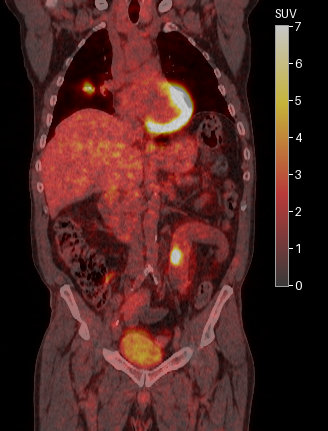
18F-FDG PET/CT, coronal reformat; PET fused with CT.
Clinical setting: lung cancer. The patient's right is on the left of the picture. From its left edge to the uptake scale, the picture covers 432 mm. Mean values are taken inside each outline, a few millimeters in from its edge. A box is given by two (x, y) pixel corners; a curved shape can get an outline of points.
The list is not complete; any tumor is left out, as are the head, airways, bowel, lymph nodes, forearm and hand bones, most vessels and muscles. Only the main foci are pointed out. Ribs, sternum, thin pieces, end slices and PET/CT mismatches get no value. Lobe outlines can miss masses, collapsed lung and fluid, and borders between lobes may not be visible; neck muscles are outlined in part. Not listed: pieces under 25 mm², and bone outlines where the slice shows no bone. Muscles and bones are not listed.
The plane lies in the middle of the trunk.
On this slice:
- Left adrenal gland: (165, 180)-(175, 200); SUVmean 2.0
- Liver: (41, 109)-(142, 218); SUVmean 2.5
- Left lower lobe: (194, 88)-(232, 121) and (159, 139)-(166, 140); SUVmean 0.6
- Right lower lobe: outline (61, 88) (71, 88) (72, 90) (74, 90) (75, 93) (77, 94) (78, 96) (80, 96) (82, 97) (83, 99) (95, 99) (96, 101) (101, 101) (102, 103) (107, 103) (106, 105) (107, 108) (106, 108) (105, 110) (104, 108) (96, 108) (95, 106) (82, 106) (81, 108) (79, 108) (78, 106) (74, 106) (72, 110) (69, 110) (67, 112) (67, 113) (65, 113) (64, 115) (62, 115) (61, 117) (59, 118) (59, 121) (58, 123) (56, 124) (56, 125) (54, 126) (52, 126) (51, 127) (51, 132) (49, 132) (48, 133) (48, 136) (48, 133) (49, 132) (49, 127) (51, 126) (51, 120) (52, 119) (52, 116) (53, 115) (53, 111) (54, 110) (54, 107) (56, 104) (56, 101) (57, 100) (57, 97) (58, 96) (58, 92) (59, 90) (61, 89); SUVmean 0.6
- Right middle lobe: (92, 96)-(107, 102) and (68, 82)-(76, 89)
- Left upper lobe: (157, 32)-(217, 96); SUVmean 0.6
- Right upper lobe: (62, 30)-(111, 87); SUVmean 0.5
- Pancreas: (180, 176)-(198, 185) and (122, 202)-(126, 209); SUVmean 1.5
- Stomach: (157, 137)-(196, 171); SUVmean 2.3
- Myocardium: outline (167, 88) (176, 90) (181, 94) (189, 109) (189, 115) (181, 125) (161, 130) (148, 125) (146, 118) (166, 124) (178, 117) (180, 109) (176, 101) (170, 96) (162, 95) (163, 90); above SUV 7, the top of the scale
- Left atrium: (121, 84)-(160, 115); SUVmean 2.1
- Right atrium: (117, 105)-(133, 117); SUVmean 1.8
- Left ventricle: (148, 96)-(179, 123); SUVmean 2.6
- Aorta: (143, 191)-(159, 263) and (126, 41)-(150, 66); SUVmean 1.6
- Left iliac or femoral artery: (150, 266)-(161, 288) and (174, 326)-(180, 334)
- Right iliac or femoral artery: outline (145, 266) (150, 267) (142, 277) (140, 286) (134, 289) (127, 297) (127, 292) (137, 275) (141, 273) (141, 270) and (112, 311)-(119, 325)
- Left iliac or femoral vein: (172, 334)-(178, 348)
- Right iliac or femoral vein: (112, 324)-(121, 340) and (129, 272)-(137, 278); SUVmean 1.2
- Inferior vena cava: (121, 167)-(142, 265) and (122, 116)-(142, 141); SUVmean 2.1
- Portal and splenic vein: (176, 178)-(180, 183)
- Pulmonary artery: (124, 62)-(157, 80); SUVmean 1.9
There is a focus of increased uptake in the right lung field, in or next to the right upper lobe (peak SUV 6.4 in this picture), at (83, 81)-(93, 95).
There is increased uptake outside the named organs at (170, 245)-(181, 263) (peak above SUV 7, the top of the scale). Uptake is also increased at (132, 335)-(151, 363) and (154, 356)-(158, 359) (brightest of these: peak SUV 4.6 in this picture).